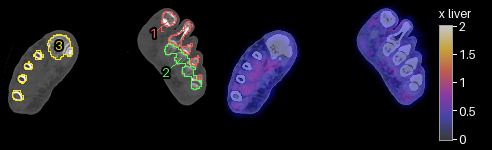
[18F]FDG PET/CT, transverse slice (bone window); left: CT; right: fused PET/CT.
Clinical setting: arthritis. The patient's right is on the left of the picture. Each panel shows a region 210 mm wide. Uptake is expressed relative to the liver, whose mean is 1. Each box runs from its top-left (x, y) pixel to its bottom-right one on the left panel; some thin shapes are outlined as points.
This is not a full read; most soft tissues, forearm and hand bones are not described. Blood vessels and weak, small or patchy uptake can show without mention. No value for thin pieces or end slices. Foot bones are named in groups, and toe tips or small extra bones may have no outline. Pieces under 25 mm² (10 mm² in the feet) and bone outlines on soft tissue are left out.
The slice passes through the ankles or feet.
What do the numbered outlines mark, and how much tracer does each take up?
1: left toe bones
2: left metatarsal bones
3: right metatarsal bones, mean uptake 0.2 times the liver's